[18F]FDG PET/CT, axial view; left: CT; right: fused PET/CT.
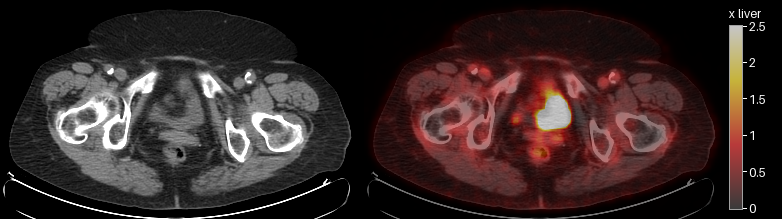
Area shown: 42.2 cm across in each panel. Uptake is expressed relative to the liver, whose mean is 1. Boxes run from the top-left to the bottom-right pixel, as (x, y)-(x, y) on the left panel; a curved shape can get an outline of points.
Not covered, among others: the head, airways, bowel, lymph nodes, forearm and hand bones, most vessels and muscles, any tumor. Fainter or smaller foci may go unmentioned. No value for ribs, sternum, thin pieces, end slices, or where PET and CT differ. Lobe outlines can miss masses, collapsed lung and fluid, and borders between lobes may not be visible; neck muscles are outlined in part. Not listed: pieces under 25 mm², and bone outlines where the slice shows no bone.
Pelvic level.
Structures:
Urinary bladder: (177, 80)-(204, 128) and (150, 109)-(159, 118); peak above 2.5 times the liver's mean, the top of the scale
Left femoral artery: (245, 73)-(255, 83)
Right femoral artery: (105, 65)-(112, 74)
Left femoral vein: (233, 77)-(244, 88)
Right femoral vein: (114, 68)-(126, 80)
Left gluteus maximus: (194, 157)-(288, 195); mean uptake 0.3 times the liver's
Right gluteus maximus: (65, 147)-(159, 193); mean uptake 0.3 times the liver's
Left iliopsoas: (252, 86)-(273, 109); mean uptake 0.3 times the liver's
Right iliopsoas: (87, 75)-(106, 90); mean uptake 0.5 times the liver's
Left ischium: (225, 120)-(249, 161); mean uptake 0.4 times the liver's
Left superior pubic ramus: (200, 73)-(220, 97)
Right acetabulum, superior pubic ramus and ischium: outline (152, 72) (156, 75) (151, 90) (137, 91) (130, 100) (124, 145) (116, 149) (106, 148) (103, 144) (104, 125) (117, 116) (123, 116) (123, 95) (126, 90); mean uptake 0.5 times the liver's
Left femur: (252, 111)-(302, 151); mean uptake 0.2 times the liver's
Right femur: (56, 93)-(116, 143); mean uptake 0.3 times the liver's
On PET there is increased uptake at (172, 95)-(206, 129), in or next to the urinary bladder (peak above 2.5 times the liver's mean, the top of the scale).